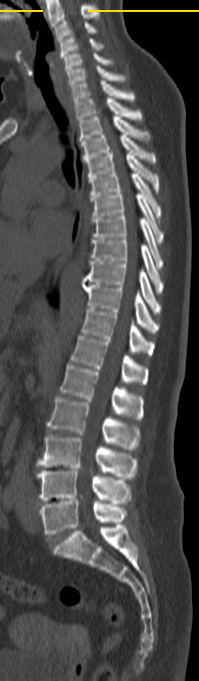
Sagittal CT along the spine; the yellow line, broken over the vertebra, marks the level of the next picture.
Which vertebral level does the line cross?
The slice is at C2.
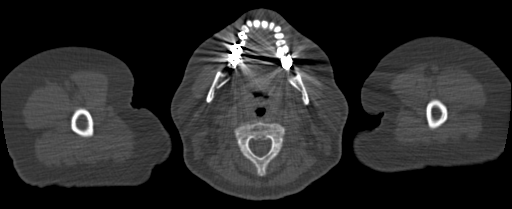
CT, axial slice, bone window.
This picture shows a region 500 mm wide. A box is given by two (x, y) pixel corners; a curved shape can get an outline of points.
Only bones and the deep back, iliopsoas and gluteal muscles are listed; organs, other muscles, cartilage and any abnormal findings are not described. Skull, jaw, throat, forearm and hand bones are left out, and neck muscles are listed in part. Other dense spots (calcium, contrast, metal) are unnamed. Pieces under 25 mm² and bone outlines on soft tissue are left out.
C2 vertebra: (235, 122)-(283, 175). The left humerus is at (426, 99)-(447, 129). Right humerus: (71, 108)-(93, 137).